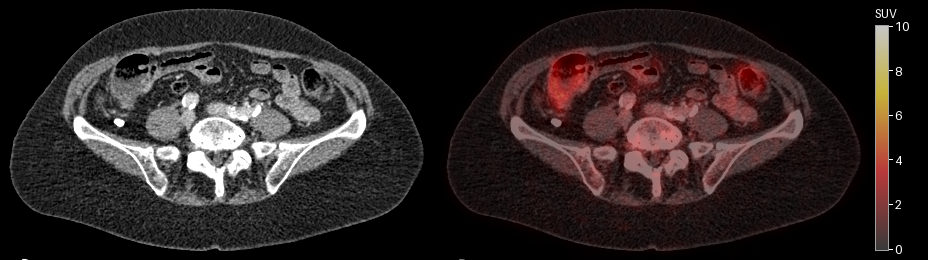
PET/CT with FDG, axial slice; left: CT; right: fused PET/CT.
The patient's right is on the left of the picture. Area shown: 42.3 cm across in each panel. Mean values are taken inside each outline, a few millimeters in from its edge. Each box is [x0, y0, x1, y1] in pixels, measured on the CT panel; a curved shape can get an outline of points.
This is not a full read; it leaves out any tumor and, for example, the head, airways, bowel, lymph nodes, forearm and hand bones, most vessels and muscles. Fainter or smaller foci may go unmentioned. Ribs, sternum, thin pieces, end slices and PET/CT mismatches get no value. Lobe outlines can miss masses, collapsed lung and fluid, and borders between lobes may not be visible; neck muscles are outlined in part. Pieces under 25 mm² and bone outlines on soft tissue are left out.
Pelvic level.
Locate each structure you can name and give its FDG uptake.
On this slice:
- Left iliac artery: [229, 103, 260, 119]; mean SUV 1.6
- Right iliac artery: [181, 93, 197, 108]
- Left iliac vein: [207, 103, 233, 118]
- Right common iliac vein: [181, 109, 194, 125]
- Left paraspinal muscles: [227, 174, 262, 204]; mean SUV 0.7
- Right paraspinal muscles: [172, 171, 213, 205]; mean SUV 0.6
- Left gluteus medius: [294, 137, 353, 175]; mean SUV 0.8
- Right gluteus medius: [84, 140, 140, 176]; mean SUV 0.8
- Left psoas muscle: [252, 109, 288, 136]; mean SUV 1.0
- Left iliacus muscle: [287, 134, 316, 142]
- Right psoas muscle: [146, 106, 180, 138]; mean SUV 1.1
- Right iliacus muscle: [110, 134, 145, 145]
- Left iliac bone: outline 355,109 362,109 365,114 365,127 359,136 340,136 314,145 297,159 276,192 267,190 266,177 277,162 281,143 297,145 319,139 340,128; mean SUV 1.1
- Right iliac bone: outline 75,116 82,117 100,133 118,142 151,148 154,162 166,179 162,196 150,187 140,165 122,148 100,139 80,138 73,128; mean SUV 1.2
- Sacrum: [250, 142, 276, 158] and [157, 146, 180, 161] and [237, 149, 249, 161] and [187, 153, 194, 158]; mean SUV 1.1
- Vertebra: [190, 117, 243, 148] and outline 201,157 214,171 223,168 222,195 217,195 215,192 217,180 214,176 192,168 and [229, 159, 248, 175]; mean SUV 1.7